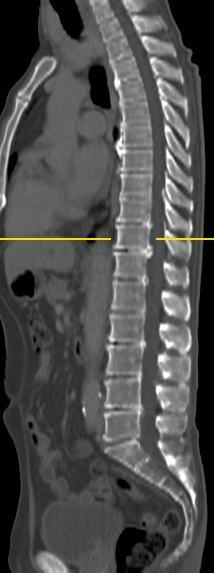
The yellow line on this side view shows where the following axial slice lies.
The slice is at T11.
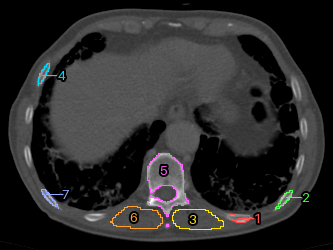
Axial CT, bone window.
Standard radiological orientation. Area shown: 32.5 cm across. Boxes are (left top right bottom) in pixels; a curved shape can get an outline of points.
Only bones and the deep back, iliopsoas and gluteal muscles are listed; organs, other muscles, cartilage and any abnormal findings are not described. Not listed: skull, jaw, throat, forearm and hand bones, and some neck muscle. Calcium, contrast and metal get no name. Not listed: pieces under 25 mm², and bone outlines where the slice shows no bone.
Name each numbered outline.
1: left 11th rib
2: left 10th rib
3: left deep back muscles
4: right 7th rib
5: T11 vertebra
6: right deep back muscles
7: right 10th rib
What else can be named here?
Left 7th rib: (290 77 300 99)
Left 8th rib: (301 117 306 137)
Left 9th rib: (296 155 303 172)
Right 8th rib: (26 106 32 122)
Right 9th rib: (24 146 31 165)
Right 11th rib: (84 214 102 220)